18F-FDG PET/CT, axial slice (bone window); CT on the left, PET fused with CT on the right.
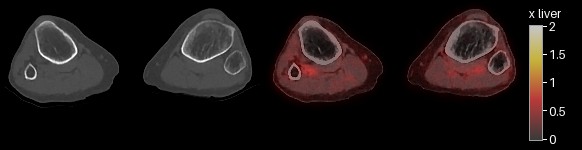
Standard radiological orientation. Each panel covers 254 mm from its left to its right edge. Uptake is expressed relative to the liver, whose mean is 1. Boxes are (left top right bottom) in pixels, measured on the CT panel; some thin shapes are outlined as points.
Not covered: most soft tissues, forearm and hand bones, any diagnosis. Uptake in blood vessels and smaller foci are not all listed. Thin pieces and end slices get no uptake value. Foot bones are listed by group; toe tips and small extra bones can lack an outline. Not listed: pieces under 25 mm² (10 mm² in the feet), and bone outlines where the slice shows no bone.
Level of the knees.
Anatomy and uptake:
- Left fibula: (225 52 245 74); mean uptake 0.1 times the liver's
- Right fibula: (23 64 36 80)
- Left tibia: (182 19 234 63); mean uptake 0.1 times the liver's
- Right tibia: (34 19 78 64); mean uptake 0.1 times the liver's